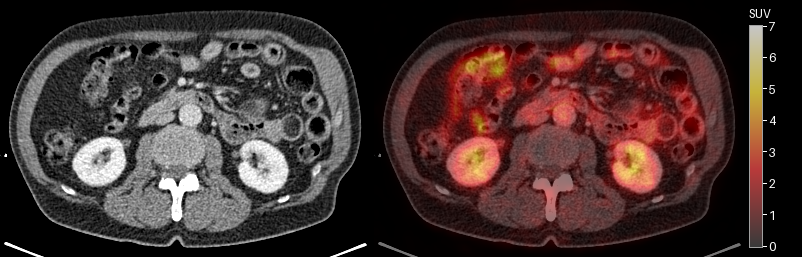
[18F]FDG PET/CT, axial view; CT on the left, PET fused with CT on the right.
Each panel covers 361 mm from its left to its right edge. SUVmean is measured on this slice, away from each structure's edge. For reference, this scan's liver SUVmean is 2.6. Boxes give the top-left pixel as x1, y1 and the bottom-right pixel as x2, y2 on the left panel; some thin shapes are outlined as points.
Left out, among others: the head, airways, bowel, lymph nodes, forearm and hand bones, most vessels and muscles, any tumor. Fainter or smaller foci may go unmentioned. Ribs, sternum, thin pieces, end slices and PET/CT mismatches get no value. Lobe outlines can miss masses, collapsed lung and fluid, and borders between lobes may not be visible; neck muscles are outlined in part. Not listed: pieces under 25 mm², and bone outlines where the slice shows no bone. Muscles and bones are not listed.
The slice passes through the abdomen.
| Structure | Location | Uptake |
|---|---|---|
| left kidney | x1=238 y1=140 x2=288 y2=193 | SUVmean 3.2, above the liver |
| right kidney | x1=72 y1=137 x2=125 y2=185 | SUVmean 3.0, above the liver |
| aorta | x1=178 y1=104 x2=201 y2=125 | SUVmean 2.6, similar to the liver |
| inferior vena cava | x1=155 y1=112 x2=173 y2=123 | - |
Increased uptake in or close to the left kidney lies at x1=248 y1=146 x2=269 y2=177; peak SUV 4.9 in this picture. Increased uptake in or close to the right kidney lies at x1=95 y1=149 x2=107 y2=175; peak SUV 4.7 in this picture.
Further areas of uptake in the abdomen or pelvis: x1=108 y1=54 x2=128 y2=75, x1=93 y1=62 x2=102 y2=70 and x1=102 y1=119 x2=108 y2=129; highest among them: peak SUV 5.1 in this picture.